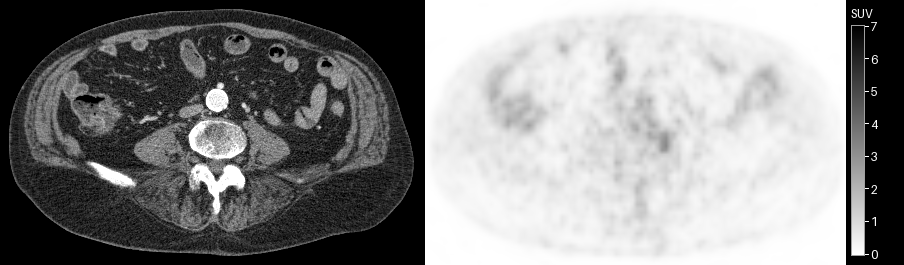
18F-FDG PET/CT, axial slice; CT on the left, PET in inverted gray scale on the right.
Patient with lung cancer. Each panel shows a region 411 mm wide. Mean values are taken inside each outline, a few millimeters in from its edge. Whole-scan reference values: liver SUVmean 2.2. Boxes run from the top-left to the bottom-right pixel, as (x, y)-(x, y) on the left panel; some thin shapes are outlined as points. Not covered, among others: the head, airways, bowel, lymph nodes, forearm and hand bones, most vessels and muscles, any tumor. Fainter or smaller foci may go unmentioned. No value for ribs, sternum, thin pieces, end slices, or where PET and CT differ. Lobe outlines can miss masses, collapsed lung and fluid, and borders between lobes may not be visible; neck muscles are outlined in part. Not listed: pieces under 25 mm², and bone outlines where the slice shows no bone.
Level of the iliac crests.
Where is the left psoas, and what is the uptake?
At (246, 123)-(285, 164); SUVmean 0.7.
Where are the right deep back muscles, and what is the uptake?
At (139, 179)-(208, 228); SUVmean 0.6.
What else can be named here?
Vertebrae (parts of two levels): (189, 120)-(245, 157) and (190, 165)-(200, 177) and (227, 166)-(245, 187) and outline (201, 168) (208, 169) (216, 182) (224, 169) (231, 171) (239, 180) (239, 187) (227, 184) (219, 192) (217, 213) (213, 211) (213, 195) (207, 183) (198, 176); SUVmean 1.5
Inferior vena cava: (180, 105)-(202, 117)
Left deep back muscles: (223, 182)-(289, 229); SUVmean 0.6
Aorta: (206, 89)-(228, 111); SUVmean 1.8, below the liver
Right ilium: outline (90, 163) (125, 175) (131, 180) (131, 184) (121, 185) (110, 181) (101, 176)
Right psoas: (138, 126)-(179, 164); SUVmean 0.8